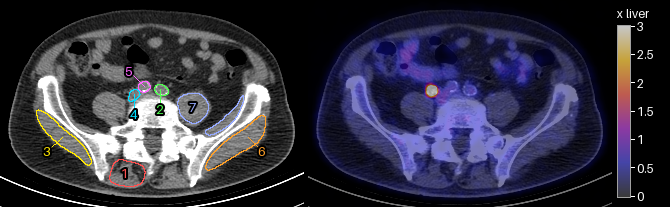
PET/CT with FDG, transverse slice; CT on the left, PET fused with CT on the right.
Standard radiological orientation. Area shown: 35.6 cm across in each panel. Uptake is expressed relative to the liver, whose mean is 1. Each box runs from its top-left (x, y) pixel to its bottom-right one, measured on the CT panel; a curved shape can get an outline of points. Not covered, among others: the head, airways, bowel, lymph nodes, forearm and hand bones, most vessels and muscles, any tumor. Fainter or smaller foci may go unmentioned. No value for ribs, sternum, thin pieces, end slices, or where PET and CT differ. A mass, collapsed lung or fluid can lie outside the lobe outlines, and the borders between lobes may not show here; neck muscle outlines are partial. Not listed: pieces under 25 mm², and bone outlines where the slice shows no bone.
Pelvic level.
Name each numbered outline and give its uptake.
1: right deep back muscles, mean uptake 0.3 times the liver's
2: left common iliac artery
3: right gluteus medius, mean uptake 0.3 times the liver's
4: right common iliac vein
5: right common iliac artery
6: left gluteus medius, mean uptake 0.3 times the liver's
7: left psoas and iliacus, mean uptake 0.3 times the liver's
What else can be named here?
Left common iliac vein: (143, 93) to (150, 96)
Left deep back muscles: (156, 164) to (185, 187); mean uptake 0.3 times the liver's
Right psoas: (94, 93) to (124, 122); mean uptake 0.3 times the liver's
Right iliopsoas: (80, 125) to (89, 130)
Left ilium: outline (251, 84) (266, 89) (269, 99) (261, 104) (260, 111) (254, 118) (209, 152) (201, 167) (200, 176) (191, 185) (188, 156) (196, 148) (198, 137) (212, 138) (225, 130) (238, 116) (247, 88); mean uptake 0.5 times the liver's
Right ilium: outline (46, 76) (52, 76) (56, 80) (60, 104) (69, 121) (87, 134) (100, 136) (107, 167) (102, 179) (96, 174) (94, 161) (86, 145) (45, 110) (43, 91) (38, 82); mean uptake 0.6 times the liver's
Sacrum: (178, 136) to (196, 155) and (100, 134) to (116, 152)
Vertebra: (112, 99) to (189, 139) and (128, 142) to (151, 161) and (160, 146) to (173, 162); mean uptake 0.6 times the liver's
There is increased uptake outside the named organs at (118, 85) to (129, 96) (peak above 3 times the liver's mean, the top of the scale).